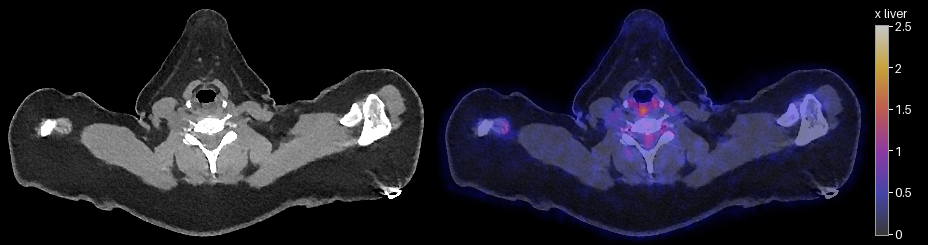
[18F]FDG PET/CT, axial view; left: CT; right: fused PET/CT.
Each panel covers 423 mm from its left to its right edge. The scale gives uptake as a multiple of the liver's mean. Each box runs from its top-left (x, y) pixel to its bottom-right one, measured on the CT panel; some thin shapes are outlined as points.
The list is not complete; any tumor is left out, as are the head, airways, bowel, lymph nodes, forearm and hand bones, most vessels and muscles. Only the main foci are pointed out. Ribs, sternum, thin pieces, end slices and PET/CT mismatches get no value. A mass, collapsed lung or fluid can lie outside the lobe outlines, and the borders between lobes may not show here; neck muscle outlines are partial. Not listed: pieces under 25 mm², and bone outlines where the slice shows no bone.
The slice passes through the middle of the neck.
Anatomy and uptake:
- Left deep back muscles (part): (218, 149) to (243, 178); mean uptake 0.3 times the liver's
- Right deep back muscles (part): (179, 154) to (203, 178); mean uptake 0.2 times the liver's
- Left clavicle: (332, 102) to (362, 126); mean uptake 0.5 times the liver's
- Left scapula: (354, 93) to (390, 152); mean uptake 0.3 times the liver's
- Right scapula: (39, 115) to (64, 152)
- Cervical vertebrae (parts of two levels): (183, 116) to (233, 135) and outline (229, 133) (236, 134) (235, 143) (233, 147) (221, 150) (215, 167) (209, 164) (201, 150) (194, 149) (183, 141) (186, 136) (192, 136) (212, 154) (219, 149) (223, 138); mean uptake 0.6 times the liver's